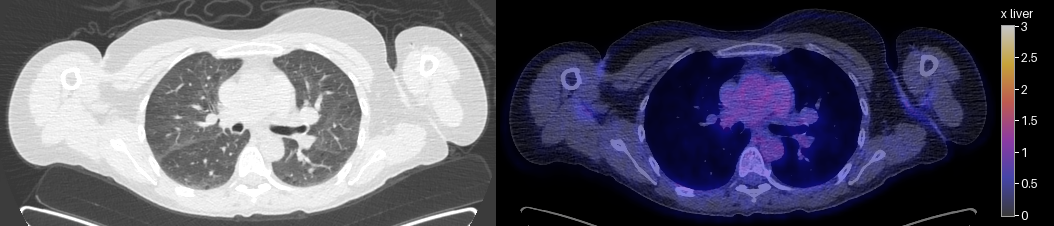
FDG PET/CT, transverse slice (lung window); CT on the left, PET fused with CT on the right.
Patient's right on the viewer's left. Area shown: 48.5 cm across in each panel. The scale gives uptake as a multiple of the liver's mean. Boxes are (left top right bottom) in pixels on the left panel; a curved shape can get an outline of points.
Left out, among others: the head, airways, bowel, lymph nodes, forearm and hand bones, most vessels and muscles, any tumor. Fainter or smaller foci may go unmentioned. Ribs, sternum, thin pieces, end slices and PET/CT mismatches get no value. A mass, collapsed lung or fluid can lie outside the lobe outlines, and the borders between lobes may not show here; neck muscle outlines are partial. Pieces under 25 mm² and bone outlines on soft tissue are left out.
The slice passes through the chest.
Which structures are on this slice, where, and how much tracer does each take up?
| Structure | Location | Uptake |
|---|---|---|
| left lower lobe | (272 137 347 185) | mean uptake 0.4 times the liver's |
| right lower lobe | (159 130 250 188) | mean uptake 0.3 times the liver's |
| left upper lobe | (274 50 360 159) | mean uptake 0.3 times the liver's |
| right upper lobe | (145 53 239 161) | mean uptake 0.2 times the liver's |
| aorta | (260 134 284 158) and (242 73 267 96) | mean uptake 0.8 times the liver's |
| pulmonary artery | (227 75 290 122) and (302 137 310 147) | mean uptake 0.8 times the liver's |
| left deep back muscles | (259 191 289 205) | mean uptake 0.4 times the liver's |
| right deep back muscles | (216 192 249 207) | mean uptake 0.4 times the liver's |
| left humerus | (419 55 437 76) | mean uptake 0.3 times the liver's |
| right humerus | (61 68 81 89) | mean uptake 0.4 times the liver's |
| left scapula | (349 150 384 183) | - |
| right scapula | (111 139 155 183) | - |
| sternum | (219 42 281 55) | - |
| vertebra | (239 148 266 176) and (236 185 269 196) | mean uptake 0.7 times the liver's |
| right ribs | (170 49 192 67) and (140 95 147 110) and (139 126 144 140) and (150 157 158 174) and (176 188 193 196) | - |
| left ribs | (307 44 324 54) and (348 72 357 85) and (359 98 367 114) and (358 129 364 147) and (336 164 350 184) and (266 171 297 192) | - |